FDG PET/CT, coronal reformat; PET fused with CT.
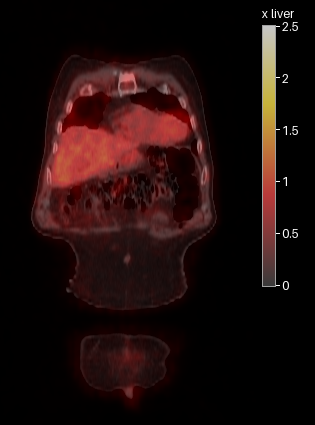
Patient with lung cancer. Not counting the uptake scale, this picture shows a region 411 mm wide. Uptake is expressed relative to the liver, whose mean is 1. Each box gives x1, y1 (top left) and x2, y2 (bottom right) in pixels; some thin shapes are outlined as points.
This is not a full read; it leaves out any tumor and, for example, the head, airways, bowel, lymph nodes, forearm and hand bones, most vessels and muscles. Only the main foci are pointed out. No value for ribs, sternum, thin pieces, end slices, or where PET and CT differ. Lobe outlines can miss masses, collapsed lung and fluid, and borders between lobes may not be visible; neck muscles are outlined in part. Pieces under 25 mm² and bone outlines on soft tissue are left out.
The plane lies in the front part of the trunk.
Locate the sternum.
At x1=118 y1=72 x2=136 y2=96.
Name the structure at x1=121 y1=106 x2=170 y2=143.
Right ventricle, mean uptake 0.7 times the liver's.
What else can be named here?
Stomach: x1=108 y1=150 x2=142 y2=174; mean uptake 0.7 times the liver's
Right upper lobe: x1=78 y1=97 x2=107 y2=105
Left upper lobe: x1=132 y1=91 x2=187 y2=121 and x1=193 y1=144 x2=195 y2=149; mean uptake 0.3 times the liver's
Right middle lobe: x1=62 y1=103 x2=104 y2=130; mean uptake 0.4 times the liver's
Myocardium: x1=154 y1=116 x2=186 y2=143
Liver: x1=52 y1=128 x2=137 y2=186; here 0.9 times the whole liver's mean
Right ribs: x1=81 y1=87 x2=89 y2=93 and x1=67 y1=103 x2=71 y2=111 and x1=58 y1=122 x2=61 y2=133 and x1=53 y1=144 x2=56 y2=152 and x1=47 y1=169 x2=50 y2=183
Left ribs: x1=166 y1=84 x2=167 y2=93 and x1=180 y1=100 x2=184 y2=108 and x1=190 y1=119 x2=194 y2=130 and x1=198 y1=141 x2=201 y2=152 and x1=201 y1=169 x2=205 y2=183
Left ventricle: x1=163 y1=122 x2=183 y2=136; mean uptake 0.9 times the liver's